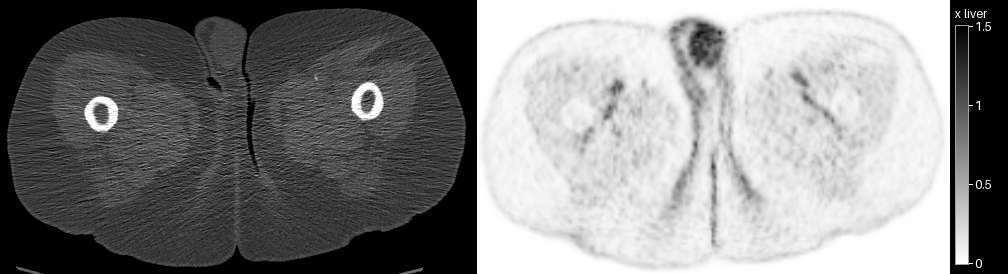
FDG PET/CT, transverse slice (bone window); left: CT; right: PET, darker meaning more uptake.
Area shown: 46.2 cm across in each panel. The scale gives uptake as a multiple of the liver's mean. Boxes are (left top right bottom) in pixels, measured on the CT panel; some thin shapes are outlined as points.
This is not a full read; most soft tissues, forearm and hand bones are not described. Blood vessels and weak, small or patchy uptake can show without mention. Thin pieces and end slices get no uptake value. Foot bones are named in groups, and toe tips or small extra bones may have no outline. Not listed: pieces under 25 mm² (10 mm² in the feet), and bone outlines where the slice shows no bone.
The slice passes through the thighs.
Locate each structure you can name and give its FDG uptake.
Right gluteus maximus (101 181 128 202): mean uptake 0.2 times the liver's. Left femur (350 81 384 121): mean uptake 0.1 times the liver's. Right femur, (83 95 118 132), mean uptake 0.1 times the liver's.
There is a focus of increased uptake between the thighs (peak over 1.5 x liver, where the scale ends), at (212 22 245 66).